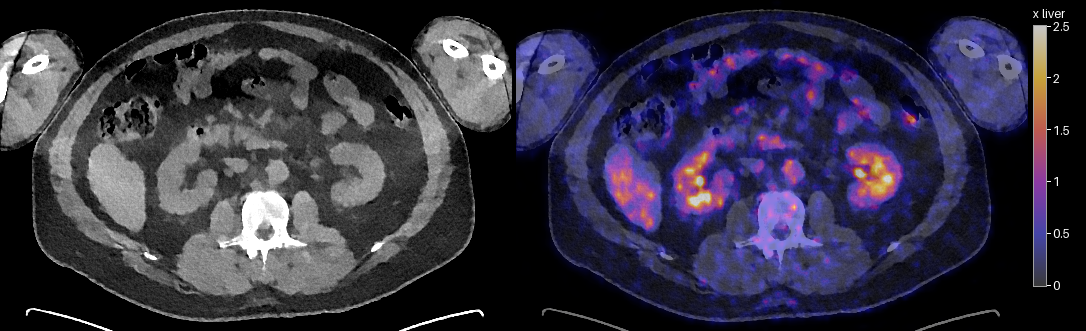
[18F]FDG PET/CT, axial slice; left: CT; right: fused PET/CT.
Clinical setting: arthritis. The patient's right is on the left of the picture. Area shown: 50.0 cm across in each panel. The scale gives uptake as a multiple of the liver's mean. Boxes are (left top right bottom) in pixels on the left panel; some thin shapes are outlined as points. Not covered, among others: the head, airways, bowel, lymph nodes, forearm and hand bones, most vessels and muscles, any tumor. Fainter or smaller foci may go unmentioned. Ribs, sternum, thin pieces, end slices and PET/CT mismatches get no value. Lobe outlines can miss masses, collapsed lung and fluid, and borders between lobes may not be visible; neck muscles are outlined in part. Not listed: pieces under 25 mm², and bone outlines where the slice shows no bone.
The slice passes through the abdomen.
On this slice:
- Left kidney: (330 143 384 206); mean uptake 1.4 times the liver's
- Right kidney: (158 141 215 214); mean uptake 1.4 times the liver's
- Liver: (87 144 145 229); mean uptake on this slice 1.0 times the whole liver's mean
- Pancreas: (215 124 229 142) and (233 130 238 138)
- Aorta: (267 159 287 181); mean uptake 1.0 times the liver's
- Inferior vena cava: (226 158 248 172); mean uptake 0.6 times the liver's
- Left deep back muscles: (271 242 348 292); mean uptake 0.3 times the liver's
- Right deep back muscles: (181 248 259 292); mean uptake 0.2 times the liver's
- Left psoas: (292 191 316 232); mean uptake 0.3 times the liver's
- Right psoas: (212 199 234 233); mean uptake 0.1 times the liver's
- Vertebrae (parts of two levels): (220 191 305 261) and (249 250 256 256); mean uptake 0.7 times the liver's
- Right rib: (144 253 156 258)
- Left rib: (372 244 380 250)
Increased uptake in or close to the left kidney lies at (339 169 349 177), (356 161 366 172) and (358 174 375 191); highest among them: peak above 2.5 times the liver's mean, the top of the scale. On PET there is increased uptake at (170 169 177 172), (172 193 194 206) and (179 176 187 186), in or next to the right kidney (brightest of these: peak above 2.5 times the liver's mean, the top of the scale).